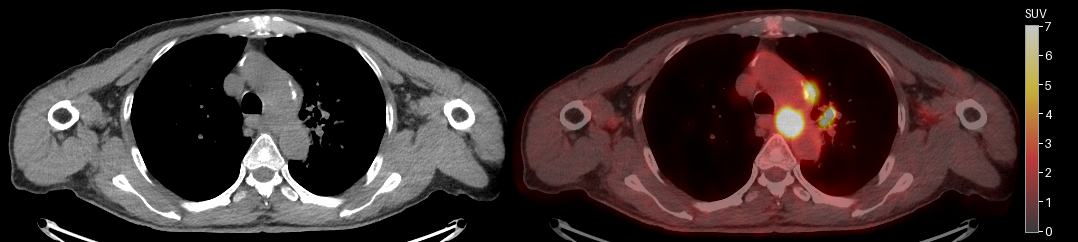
[18F]FDG PET/CT, axial slice; left: CT; right: fused PET/CT.
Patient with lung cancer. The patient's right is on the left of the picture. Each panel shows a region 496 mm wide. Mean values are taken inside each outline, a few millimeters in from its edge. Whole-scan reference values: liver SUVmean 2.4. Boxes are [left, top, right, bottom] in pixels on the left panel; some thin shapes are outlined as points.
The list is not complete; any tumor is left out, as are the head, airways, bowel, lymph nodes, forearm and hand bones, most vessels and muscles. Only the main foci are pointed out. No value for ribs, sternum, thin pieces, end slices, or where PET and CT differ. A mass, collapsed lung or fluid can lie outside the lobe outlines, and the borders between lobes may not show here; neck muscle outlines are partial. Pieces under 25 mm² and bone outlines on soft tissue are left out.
Chest.
Left lower lobe [288, 152, 350, 195]: SUVmean 0.8, well below the liver. The left upper lobe is at [267, 33, 386, 183], SUVmean 0.5, well below the liver. The right upper lobe is at [131, 35, 250, 200], SUVmean 0.2, well below the liver. Aorta, [240, 52, 309, 160], SUVmean 1.9 away from the focus, below the liver. The left deep back muscles are at [270, 192, 297, 213], SUVmean 0.9. The right deep back muscles are at [232, 190, 261, 214], SUVmean 1.0. Left humerus [444, 99, 474, 129]: SUVmean 0.5. The right humerus is at [48, 100, 78, 129], SUVmean 0.5. Left scapula: outline 393,173 397,173 400,176 400,180 396,186 388,191 377,194 368,204 360,209 350,214 341,214 345,209 357,209 368,203. The right scapula is at outline 119,174 125,177 132,188 151,207 165,213 172,211 179,218 168,217 151,209 135,193 118,187 113,182 113,178. Sternum: [245, 17, 280, 35]. Vertebrae (parts of two levels) [244, 134, 283, 169] and [247, 174, 280, 187] and [258, 187, 271, 198] and [283, 188, 296, 199]: SUVmean 1.7. Right ribs at [152, 43, 172, 63] and [124, 96, 131, 120] and [133, 149, 150, 183] and outline 242,164 246,169 245,175 226,204 198,211 185,205 208,201 222,194 236,181. Left ribs at [360, 52, 381, 79] and [386, 107, 392, 131] and [366, 159, 380, 184] and outline 284,165 292,179 302,188 319,197 338,199 342,204 327,206 302,201 283,177 281,169.
A focus of increased uptake lies at the edge of the aorta, at [262, 106, 292, 138]; peak above SUV 7, the top of the scale. Focal uptake in the chest, left of the midline, next to the left upper lobe and the aorta, at [306, 105, 324, 129]: peak above SUV 7, the top of the scale. There is a focus of increased uptake in the chest, left of the midline, next to the left upper lobe and the aorta (peak SUV 6.9 in this picture), at [292, 81, 307, 104].